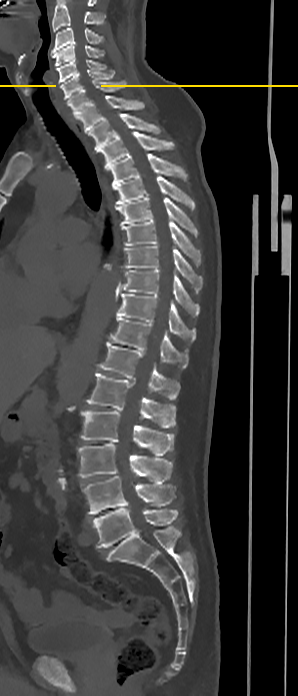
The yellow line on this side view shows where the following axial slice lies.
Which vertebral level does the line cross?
Level: C6.
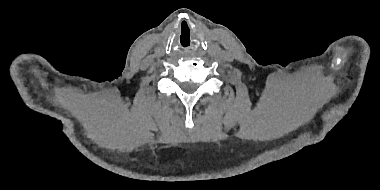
CT, axial slice, soft-tissue window.
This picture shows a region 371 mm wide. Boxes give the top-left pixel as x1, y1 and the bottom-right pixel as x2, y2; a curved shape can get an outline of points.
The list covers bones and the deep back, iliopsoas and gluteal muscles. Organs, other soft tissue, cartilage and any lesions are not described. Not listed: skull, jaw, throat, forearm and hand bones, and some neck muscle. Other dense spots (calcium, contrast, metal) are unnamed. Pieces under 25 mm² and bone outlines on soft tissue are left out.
C6 vertebra at x1=162 y1=59 x2=217 y2=83. The part of C7 is at outline 213,78 221,84 212,95 206,93 195,102 191,111 192,126 186,126 186,107 175,94 167,95 166,89 158,89 158,82 168,79 184,93 192,94. Left clavicle: x1=323 y1=50 x2=342 y2=69. Left deep back muscles (part) at x1=196 y1=104 x2=221 y2=135. Right deep back muscles (part) at x1=155 y1=104 x2=180 y2=133.